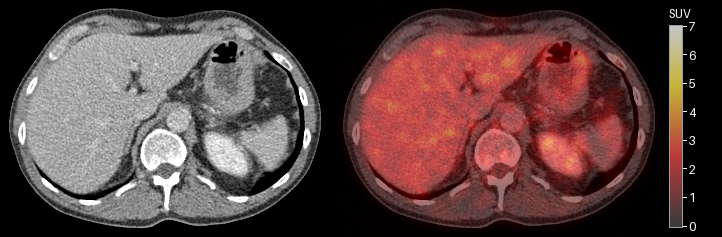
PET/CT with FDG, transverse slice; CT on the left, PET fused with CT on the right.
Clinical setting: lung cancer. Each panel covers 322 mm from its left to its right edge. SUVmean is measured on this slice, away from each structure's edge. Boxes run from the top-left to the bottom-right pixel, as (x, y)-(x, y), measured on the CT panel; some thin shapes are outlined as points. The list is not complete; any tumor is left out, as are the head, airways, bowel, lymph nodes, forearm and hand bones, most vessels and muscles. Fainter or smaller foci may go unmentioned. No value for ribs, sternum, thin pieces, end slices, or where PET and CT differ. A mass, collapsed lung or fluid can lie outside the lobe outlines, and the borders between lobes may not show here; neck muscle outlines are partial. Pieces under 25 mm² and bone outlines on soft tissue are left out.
Level of the lung bases and upper abdomen.
The left adrenal gland is at (206, 120)-(214, 126). Right adrenal gland at (124, 121)-(139, 153). Left kidney, (204, 132)-(249, 176), SUVmean about 2.7, above the liver. The liver is at (27, 32)-(222, 193), SUVmean about 2.3. The left lower lobe is at outline (301, 127) (302, 143) (288, 170) (268, 187) (253, 193) (253, 189) (263, 178) (286, 165) (297, 148). The spleen is at (241, 115)-(288, 170), SUVmean about 1.5, below the liver. The stomach is at (204, 40)-(254, 114), SUVmean about 1.9, below the liver. Aorta (166, 109)-(189, 131): SUVmean about 1.7, below the liver. The inferior vena cava is at (133, 104)-(155, 120). Portal and splenic vein at (129, 61)-(137, 70) and (129, 87)-(135, 94). Left deep back muscles, (172, 183)-(232, 214), SUVmean about 0.9. Right deep back muscles (103, 188)-(160, 216): SUVmean about 0.8. Vertebra (141, 129)-(186, 168) and outline (173, 174) (178, 177) (178, 182) (170, 186) (167, 208) (165, 208) (164, 188) (160, 184) (154, 184) (153, 180) (154, 177) (167, 180): SUVmean about 2.0. The right ribs are at (27, 78)-(37, 93) and (19, 121)-(25, 142) and (41, 178)-(57, 191) and (79, 200)-(99, 203). Left ribs at (275, 55)-(291, 68) and (300, 87)-(306, 103) and (304, 129)-(309, 146) and (273, 172)-(288, 187) and (229, 197)-(246, 200).